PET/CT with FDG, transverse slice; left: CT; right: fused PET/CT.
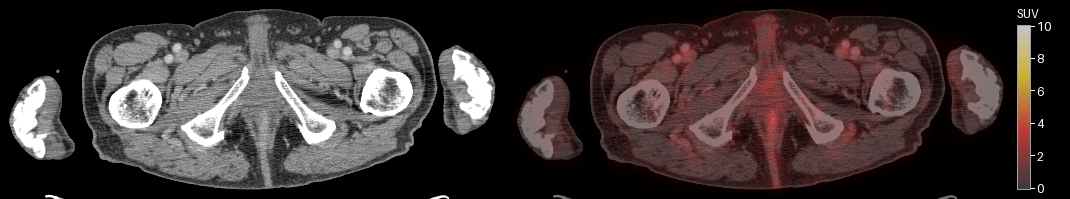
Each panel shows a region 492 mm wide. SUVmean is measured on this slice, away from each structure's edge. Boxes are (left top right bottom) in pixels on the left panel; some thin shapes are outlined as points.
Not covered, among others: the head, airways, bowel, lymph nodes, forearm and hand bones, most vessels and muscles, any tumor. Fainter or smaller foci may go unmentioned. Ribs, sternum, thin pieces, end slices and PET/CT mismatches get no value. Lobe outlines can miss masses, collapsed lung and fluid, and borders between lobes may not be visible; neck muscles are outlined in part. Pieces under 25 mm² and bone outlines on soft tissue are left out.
Pelvis.
Outlined structures:
Left gluteus maximus: (286 122 397 172); SUVmean 0.7
Right gluteus maximus: (123 131 246 178); SUVmean 0.8
Left iliopsoas: (355 60 372 75)
Right iliopsoas: (144 62 165 81); SUVmean 1.2
Left inferior pubic (ischiopubic) ramus and ischium: outline 275,71 307,108 334,122 336,127 328,138 319,142 304,139 300,120 275,84; SUVmean 1.0
Right inferior pubic (ischiopubic) ramus and ischium: outline 244,68 248,68 248,81 223,109 217,125 222,138 211,145 193,141 183,126 214,108 240,78; SUVmean 0.8
Left femur: (360 69 412 115); SUVmean 0.7
Right femur: (108 79 161 128); SUVmean 0.7